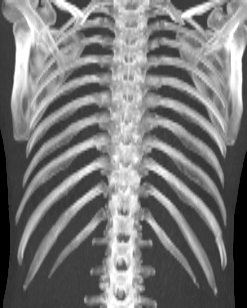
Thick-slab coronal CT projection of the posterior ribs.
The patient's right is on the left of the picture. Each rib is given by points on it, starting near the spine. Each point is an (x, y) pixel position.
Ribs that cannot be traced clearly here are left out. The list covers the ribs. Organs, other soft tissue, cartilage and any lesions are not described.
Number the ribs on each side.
Right 1st rib: (103, 1)
Right 2nd rib: (102, 10) (80, 11) (61, 30)
Right 3rd rib: (102, 22)
Right 4th rib: (101, 40)
Right 5th rib: (100, 60) (79, 63)
Right 6th rib: (99, 78) (78, 83) (57, 95)
Right 7th rib: (98, 99) (77, 104) (56, 117)
Right 8th rib: (97, 118) (76, 127) (55, 143)
Right 9th rib: (96, 141) (75, 151) (54, 167)
Right 10th rib: (96, 164) (74, 179) (53, 195)
Right 11th rib: (95, 191) (73, 209) (52, 235)
Right 12th rib: (94, 222) (73, 243)
Left 2nd rib: (201, 31)
Left 3rd rib: (160, 25)
Left 4th rib: (160, 42)
Left 5th rib: (158, 60) (179, 63)
Left 6th rib: (157, 81) (178, 84) (198, 97)
Left 7th rib: (156, 101) (177, 106) (197, 119)
Left 8th rib: (155, 121) (176, 129) (196, 146)
Left 9th rib: (155, 142) (175, 156) (195, 174)
Left 10th rib: (154, 166) (174, 182) (195, 201)
Left 11th rib: (153, 190) (173, 210) (194, 242)
Left 12th rib: (152, 222) (173, 248)